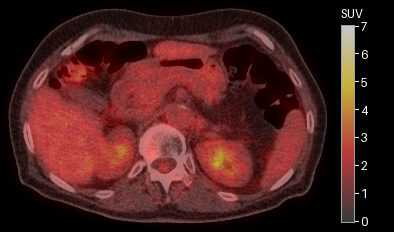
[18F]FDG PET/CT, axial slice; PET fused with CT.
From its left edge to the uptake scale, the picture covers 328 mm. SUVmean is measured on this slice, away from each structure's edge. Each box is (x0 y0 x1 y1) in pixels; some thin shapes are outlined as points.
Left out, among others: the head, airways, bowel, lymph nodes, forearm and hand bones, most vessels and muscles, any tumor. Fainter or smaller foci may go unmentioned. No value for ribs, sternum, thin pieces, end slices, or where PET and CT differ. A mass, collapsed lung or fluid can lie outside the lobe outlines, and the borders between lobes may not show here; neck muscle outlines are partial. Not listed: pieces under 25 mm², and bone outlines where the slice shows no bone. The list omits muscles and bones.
Abdominal level.
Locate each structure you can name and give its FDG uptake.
Left adrenal gland at (197 118 207 134). Gallbladder at (70 89 104 108). Left kidney, (196 140 252 186), SUVmean about 2.7, similar to the liver. Right kidney, (93 126 135 179), SUVmean about 2.6, similar to the liver. Liver (31 86 102 183) and (154 41 215 57): SUVmean about 2.5. Pancreas, (133 72 221 105), SUVmean about 2.1, below the liver. Spleen (262 110 306 186): SUVmean about 2.0, below the liver. Stomach (130 57 227 91): SUVmean about 1.9, below the liver. The aorta is at (165 103 193 126), SUVmean about 1.9, below the liver. The inferior vena cava is at (120 107 152 120), SUVmean about 1.8, below the liver.
On PET there is increased uptake at (213 151 222 167), in or next to the left kidney (peak SUV 4.9 in this picture).